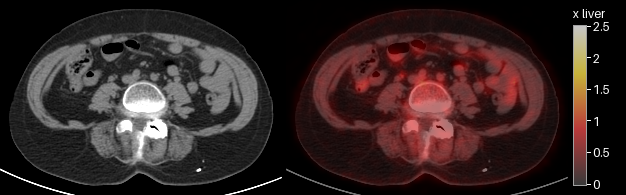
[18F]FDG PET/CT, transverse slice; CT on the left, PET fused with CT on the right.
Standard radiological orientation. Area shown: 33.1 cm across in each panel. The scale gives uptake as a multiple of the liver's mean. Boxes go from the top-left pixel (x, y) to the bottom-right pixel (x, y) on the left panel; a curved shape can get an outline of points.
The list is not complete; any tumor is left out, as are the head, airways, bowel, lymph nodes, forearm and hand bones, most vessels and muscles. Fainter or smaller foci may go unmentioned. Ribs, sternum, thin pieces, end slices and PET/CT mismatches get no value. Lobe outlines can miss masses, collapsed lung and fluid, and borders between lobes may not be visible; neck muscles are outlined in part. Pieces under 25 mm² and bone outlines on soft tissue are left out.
The slice passes through the abdomen.
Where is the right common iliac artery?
At (132, 69) to (139, 77).
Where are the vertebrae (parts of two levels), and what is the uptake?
At (123, 82) to (164, 112) and (116, 119) to (130, 131) and (146, 121) to (166, 137) and (120, 123) to (132, 131) and (149, 129) to (161, 137) and (136, 149) to (141, 156); mean uptake 0.8 times the liver's.
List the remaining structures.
Right common iliac vein: (123, 76) to (132, 83)
Right deep back muscles: (91, 127) to (134, 160); mean uptake 0.5 times the liver's
Left psoas: (166, 82) to (188, 115); mean uptake 0.4 times the liver's
Left deep back muscles: (146, 132) to (191, 163); mean uptake 0.5 times the liver's
Left common iliac artery: (150, 73) to (157, 80)
Right psoas: (92, 83) to (117, 110); mean uptake 0.5 times the liver's